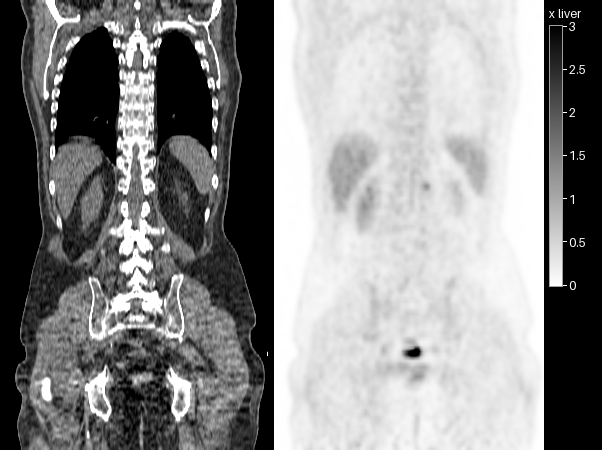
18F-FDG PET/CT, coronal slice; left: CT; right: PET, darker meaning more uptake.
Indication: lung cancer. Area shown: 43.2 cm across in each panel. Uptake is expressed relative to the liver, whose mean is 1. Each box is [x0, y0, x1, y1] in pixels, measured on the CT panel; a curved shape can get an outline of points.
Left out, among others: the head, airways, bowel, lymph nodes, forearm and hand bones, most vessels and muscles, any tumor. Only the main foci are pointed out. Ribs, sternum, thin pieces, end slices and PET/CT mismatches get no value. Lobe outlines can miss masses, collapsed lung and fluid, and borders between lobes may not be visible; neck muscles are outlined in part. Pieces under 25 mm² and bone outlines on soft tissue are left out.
The plane lies in the back part of the trunk.
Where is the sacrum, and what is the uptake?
At [104, 300, 167, 336]; mean uptake 0.4 times the liver's.
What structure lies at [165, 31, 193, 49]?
Left upper lobe.
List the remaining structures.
Left gluteus medius: [181, 278, 209, 340]; mean uptake 0.3 times the liver's
Right ischium: [85, 369, 110, 421]; mean uptake 0.5 times the liver's
Right gluteus medius: [59, 281, 90, 340]; mean uptake 0.3 times the liver's
Right deep back muscles: [113, 0, 134, 36] and [97, 262, 123, 296]; mean uptake 0.4 times the liver's
Left scapula: outline 215,0 220,0 219,11 213,21 209,22 208,36 215,50 219,66 219,86 217,86 217,62 214,50 208,40 206,28 203,24 193,24 192,21 189,21 189,19 193,19 194,22 208,22 211,18 212,6
Right lower lobe: [56, 53, 118, 161]; mean uptake 0.3 times the liver's
Left ischium: [168, 369, 190, 421]; mean uptake 0.3 times the liver's
Spleen: [169, 134, 212, 193]; mean uptake 0.9 times the liver's
Right scapula: outline 44,0 54,0 55,8 62,19 76,19 78,16 78,21 64,21 56,31 55,40 52,44 51,58 45,75 45,90 47,91 45,99 44,75 57,22; mean uptake 0.4 times the liver's
Right gluteus maximus: [34, 312, 75, 396] and [53, 419, 75, 449]; mean uptake 0.4 times the liver's
Right upper lobe: [67, 28, 112, 71]; mean uptake 0.2 times the liver's
Left ribs: [165, 22, 195, 33] and [154, 37, 160, 46] and [195, 41, 205, 55] and [150, 56, 156, 65] and [201, 59, 208, 71] and [149, 69, 153, 80] and [208, 78, 213, 90] and [150, 87, 153, 96] and [212, 97, 217, 108] and [150, 106, 153, 111] and [212, 119, 216, 130] and [149, 122, 153, 127] and [150, 141, 153, 149] and [211, 147, 216, 158] and [151, 156, 155, 168] and [213, 175, 217, 190] and [205, 209, 208, 221]
Left deep back muscles: [150, 253, 175, 283] and [140, 0, 160, 36]; mean uptake 0.4 times the liver's
Right ribs: [105, 22, 115, 33] and [66, 37, 77, 49] and [113, 37, 120, 46] and [119, 53, 124, 65] and [58, 59, 65, 68] and [120, 69, 125, 80] and [54, 75, 61, 83] and [120, 84, 124, 96] and [52, 91, 58, 99] and [51, 103, 56, 111] and [51, 119, 55, 130] and [119, 122, 121, 127] and [117, 141, 120, 149] and [50, 147, 54, 158] and [117, 159, 120, 168] and [49, 181, 53, 193] and [57, 216, 60, 227]
Left kidney: outline 173,181 176,181 176,186 177,187 179,187 179,190 181,191 181,193 182,194 186,194 186,196 188,197 188,199 186,200 186,202 179,202 179,200 178,199 178,194 177,193 177,187 176,186 176,184 175,183 173,183
Liver: [53, 137, 101, 218]; mean uptake on this slice 1.0 times the whole liver's mean
Left ilium: [164, 275, 183, 340]; mean uptake 0.6 times the liver's
Left lower lobe: [157, 41, 212, 152]; mean uptake 0.2 times the liver's
Right femur: [42, 378, 50, 402]
Vertebrae (parts of 17 levels): [135, 0, 139, 8] and [135, 19, 139, 30] and [153, 22, 159, 33] and [116, 25, 123, 33] and [130, 31, 146, 43] and [121, 44, 135, 55] and [140, 44, 152, 55] and [126, 53, 131, 65] and [143, 53, 148, 68] and [125, 75, 148, 90] and [124, 91, 148, 105] and [122, 106, 148, 121] and [122, 122, 148, 140] and [121, 141, 134, 158] and [137, 141, 148, 158] and [121, 159, 131, 180] and [140, 159, 150, 180] and [121, 181, 129, 193] and [143, 181, 149, 193] and [121, 203, 127, 215] and [142, 203, 149, 215] and outline 124,219 130,222 131,231 139,231 140,222 143,219 151,228 162,228 162,230 161,233 144,234 144,249 140,249 138,241 133,240 131,249 126,252 124,234 122,233 119,236 118,233 111,233 111,228 119,228 and [146, 237, 152, 249] and [119, 241, 125, 252] and [162, 244, 168, 252] and [125, 250, 148, 271] and [148, 259, 152, 268] and [119, 262, 124, 271] and [128, 269, 146, 283] and [119, 284, 153, 302]; mean uptake 0.5 times the liver's
Right kidney: [82, 175, 102, 230]; mean uptake 1.1 times the liver's
Right ilium: [89, 278, 107, 336]; mean uptake 0.6 times the liver's
Left gluteus maximus: [199, 309, 246, 449]; mean uptake 0.3 times the liver's
There is increased uptake outside the named organs at [132, 347, 145, 355] (peak above 3 times the liver's mean, the top of the scale).